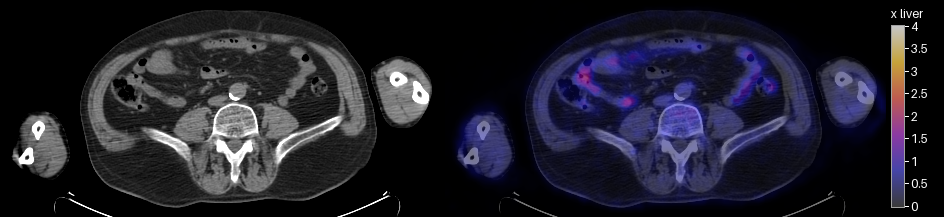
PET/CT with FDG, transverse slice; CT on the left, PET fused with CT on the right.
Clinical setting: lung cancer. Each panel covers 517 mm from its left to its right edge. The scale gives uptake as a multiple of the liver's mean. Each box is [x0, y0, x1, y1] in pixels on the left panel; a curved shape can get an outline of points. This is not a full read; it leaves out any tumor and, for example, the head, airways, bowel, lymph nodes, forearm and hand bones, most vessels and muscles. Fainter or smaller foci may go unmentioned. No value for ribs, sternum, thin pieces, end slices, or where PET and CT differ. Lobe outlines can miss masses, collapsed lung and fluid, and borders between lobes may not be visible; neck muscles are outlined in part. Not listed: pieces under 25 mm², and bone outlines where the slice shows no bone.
Level of the iliac crests.
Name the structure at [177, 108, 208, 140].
Right psoas, mean uptake 0.4 times the liver's.
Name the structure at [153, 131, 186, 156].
Right ilium.
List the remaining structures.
Left ilium: outline 335,117 340,117 340,121 334,127 301,141 278,161 276,149 283,140; mean uptake 0.4 times the liver's
Inferior vena cava: [208, 95, 225, 105]
Right deep back muscles: [191, 152, 228, 191]; mean uptake 0.3 times the liver's
Left deep back muscles: [242, 154, 274, 189]; mean uptake 0.3 times the liver's
Aorta: [229, 82, 246, 99]; mean uptake 0.7 times the liver's
Vertebra: [207, 104, 257, 142] and outline 217,141 223,142 233,154 245,143 250,143 251,150 244,154 238,164 239,172 234,181 230,174 231,164 226,155 217,150; mean uptake 0.8 times the liver's
Left psoas: [263, 106, 294, 136]; mean uptake 0.4 times the liver's